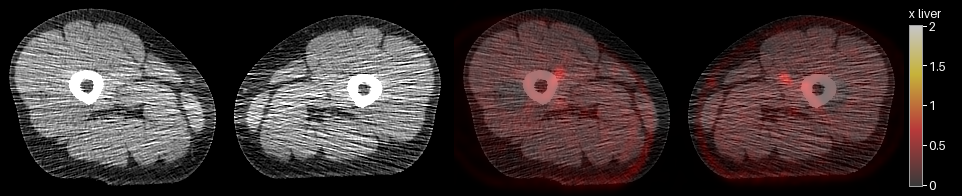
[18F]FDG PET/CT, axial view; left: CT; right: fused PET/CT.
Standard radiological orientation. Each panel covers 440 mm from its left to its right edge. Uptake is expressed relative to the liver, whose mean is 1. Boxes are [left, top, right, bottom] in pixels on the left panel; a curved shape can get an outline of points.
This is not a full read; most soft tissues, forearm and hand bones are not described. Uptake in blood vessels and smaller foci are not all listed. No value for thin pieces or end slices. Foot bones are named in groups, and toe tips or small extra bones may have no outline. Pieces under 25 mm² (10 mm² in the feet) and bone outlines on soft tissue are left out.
Thighs.
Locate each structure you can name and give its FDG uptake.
| Structure | Location | Uptake |
|---|---|---|
| left femur | [346, 73, 382, 107] | mean uptake 0.2 times the liver's |
| right femur | [68, 70, 103, 104] | mean uptake 0.3 times the liver's |